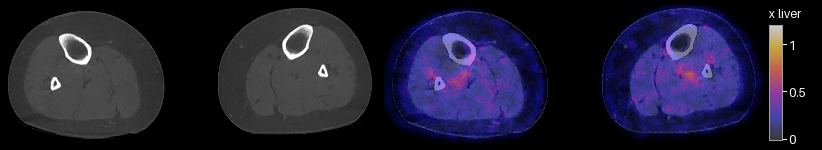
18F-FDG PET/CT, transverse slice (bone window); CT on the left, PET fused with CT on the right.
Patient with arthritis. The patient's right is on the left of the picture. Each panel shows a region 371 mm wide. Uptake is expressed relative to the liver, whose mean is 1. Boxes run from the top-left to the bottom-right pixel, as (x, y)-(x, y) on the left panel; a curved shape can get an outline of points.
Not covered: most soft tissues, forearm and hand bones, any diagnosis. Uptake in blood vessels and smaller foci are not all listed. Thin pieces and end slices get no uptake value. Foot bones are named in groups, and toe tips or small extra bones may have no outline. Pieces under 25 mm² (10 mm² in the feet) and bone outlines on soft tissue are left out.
The slice passes through the lower legs.
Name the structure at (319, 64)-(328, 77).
Left fibula.
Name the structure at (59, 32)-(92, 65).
Right tibia, mean uptake 0.2 times the liver's.
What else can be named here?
Right fibula: (50, 76)-(61, 89)
Left tibia: (283, 23)-(313, 60); mean uptake 0.1 times the liver's